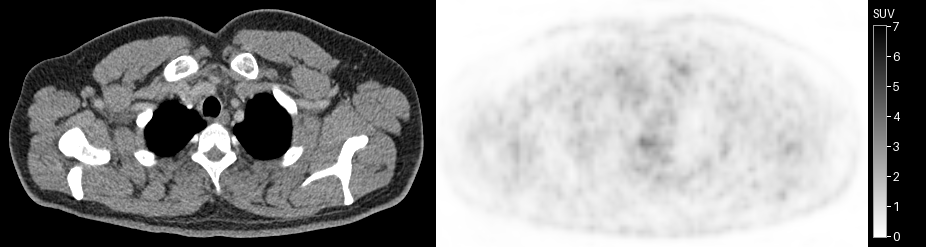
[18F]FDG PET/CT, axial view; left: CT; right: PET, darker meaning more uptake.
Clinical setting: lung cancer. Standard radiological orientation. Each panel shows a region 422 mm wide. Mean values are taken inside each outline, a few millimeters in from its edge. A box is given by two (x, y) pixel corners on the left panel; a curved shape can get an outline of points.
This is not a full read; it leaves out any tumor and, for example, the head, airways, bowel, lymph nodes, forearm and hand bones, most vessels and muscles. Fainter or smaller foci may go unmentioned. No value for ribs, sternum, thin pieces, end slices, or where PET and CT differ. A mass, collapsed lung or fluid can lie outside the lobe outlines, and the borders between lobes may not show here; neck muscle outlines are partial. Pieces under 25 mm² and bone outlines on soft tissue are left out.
Lower neck and top of the chest.
Anatomy and uptake:
- Upper lobe of the left lung: (234, 95)-(290, 159); mean SUV 0.6
- Upper lobe of the right lung: (145, 101)-(204, 154); mean SUV 1.0
- Left paraspinal muscles: (222, 166)-(258, 197); mean SUV 1.2
- Right paraspinal muscles: (174, 164)-(210, 197); mean SUV 0.8
- Left clavicle: (232, 53)-(258, 78); mean SUV 1.9
- Right clavicle: (163, 56)-(196, 80); mean SUV 1.5
- Left scapula: outline (361, 135) (367, 138) (367, 142) (351, 157) (350, 203) (345, 203) (341, 181) (334, 175) (305, 184) (312, 175) (336, 160) (349, 137); mean SUV 1.3
- Right scapula: (58, 128)-(109, 198); mean SUV 1.2
- Vertebra: (192, 124)-(234, 187); mean SUV 2.1
- Right ribs: (137, 111)-(151, 126) and (135, 151)-(154, 165)
- Left ribs: (274, 91)-(296, 113) and (283, 147)-(301, 165)